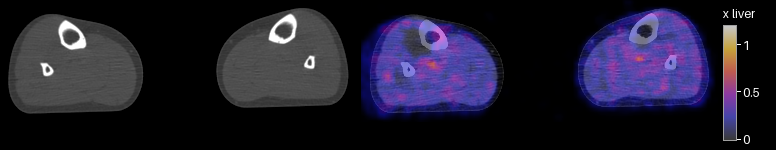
18F-FDG PET/CT, axial slice (bone window); left: CT; right: fused PET/CT.
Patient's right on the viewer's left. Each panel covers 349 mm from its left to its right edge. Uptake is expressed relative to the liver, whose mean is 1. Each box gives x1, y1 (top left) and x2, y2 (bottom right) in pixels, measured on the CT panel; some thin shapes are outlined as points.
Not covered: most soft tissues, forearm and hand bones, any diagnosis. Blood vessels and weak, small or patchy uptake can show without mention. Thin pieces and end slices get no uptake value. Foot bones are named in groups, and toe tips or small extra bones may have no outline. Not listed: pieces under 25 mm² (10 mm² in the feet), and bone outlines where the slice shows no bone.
Lower legs.
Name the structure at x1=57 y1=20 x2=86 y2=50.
Right tibia, about 0.3 x liver.
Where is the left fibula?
At x1=304 y1=55 x2=315 y2=69.
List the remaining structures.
Right fibula: x1=40 y1=62 x2=53 y2=76
Left tibia: x1=268 y1=13 x2=297 y2=44; about 0.1 x liver